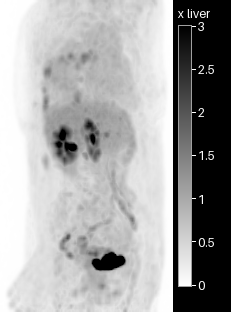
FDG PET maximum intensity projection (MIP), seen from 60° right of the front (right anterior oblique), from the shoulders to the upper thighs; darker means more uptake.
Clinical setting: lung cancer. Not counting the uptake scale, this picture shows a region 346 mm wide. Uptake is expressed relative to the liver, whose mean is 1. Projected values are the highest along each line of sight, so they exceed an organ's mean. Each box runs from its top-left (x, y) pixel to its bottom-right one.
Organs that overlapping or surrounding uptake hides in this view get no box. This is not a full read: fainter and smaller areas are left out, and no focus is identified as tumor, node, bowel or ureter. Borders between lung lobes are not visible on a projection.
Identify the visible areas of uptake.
| Structure | Location | Uptake |
|---|---|---|
| heart | (86, 56) to (141, 115) | peak uptake 1.0 times the liver's mean |
| liver | (40, 97) to (137, 180) | projected value about 1.0 x the liver's mean |
| left kidney | (78, 114) to (104, 162) | peak above 3 times the liver's mean, the top of the scale |
| right kidney | (45, 121) to (79, 167) | peak above 3 times the liver's mean, the top of the scale |
| urinary bladder | (89, 249) to (127, 272) | peak above 3 times the liver's mean, the top of the scale |
There is a focus of increased uptake in the chest, near the midline (peak uptake 1.6 times the liver's mean), at (80, 54) to (89, 62). There is a focus of increased uptake in the right lung field, in or next to the right lower lobe (peak uptake 1.6 times the liver's mean), at (44, 66) to (50, 75). A focus of increased uptake lies in the chest, right of the midline, at (43, 99) to (48, 107); peak uptake 1.5 times the liver's mean.